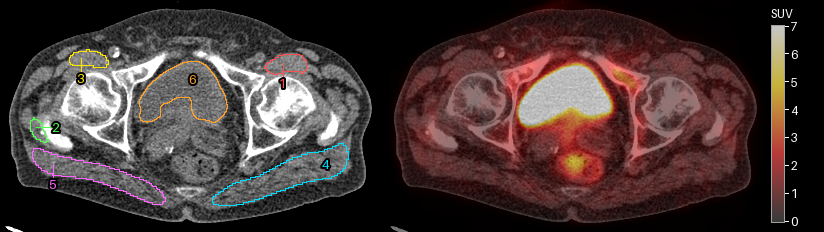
FDG PET/CT, axial slice; CT on the left, PET fused with CT on the right.
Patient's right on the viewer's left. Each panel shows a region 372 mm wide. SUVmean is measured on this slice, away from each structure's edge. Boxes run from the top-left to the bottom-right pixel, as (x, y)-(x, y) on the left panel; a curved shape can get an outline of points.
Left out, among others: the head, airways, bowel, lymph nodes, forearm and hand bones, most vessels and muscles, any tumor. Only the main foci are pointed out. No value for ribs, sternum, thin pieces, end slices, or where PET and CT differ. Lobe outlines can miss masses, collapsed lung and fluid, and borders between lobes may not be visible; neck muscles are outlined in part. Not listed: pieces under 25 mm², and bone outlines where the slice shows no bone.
Pelvic level.
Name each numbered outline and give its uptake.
1: left iliopsoas, SUVmean 0.9
2: right gluteus medius
3: right iliopsoas, SUVmean 0.8
4: left gluteus maximus, SUVmean 0.8
5: right gluteus maximus, SUVmean 0.8
6: urinary bladder, peak above SUV 7, the top of the scale
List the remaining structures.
Left femoral artery: (255, 52)-(265, 62)
Right femoral artery: (109, 46)-(119, 56)
Left femoral vein: (246, 59)-(254, 65)
Right femoral vein: (123, 54)-(128, 59)
Left hip bone: outline (200, 49) (207, 54) (219, 55) (235, 68) (263, 75) (262, 85) (252, 92) (252, 105) (280, 128) (296, 129) (294, 134) (282, 144) (246, 159) (249, 120) (243, 92) (227, 81) (208, 59) (197, 56) (195, 51); SUVmean 1.8
Right hip bone around the acetabulum: outline (163, 52) (168, 54) (156, 71) (132, 91) (126, 117) (128, 153) (90, 134) (84, 128) (106, 119) (115, 108) (118, 94) (123, 94) (112, 72) (142, 65); SUVmean 1.5
Coccyx or lowest sacrum: (177, 188)-(199, 196)
Left femur: (257, 76)-(317, 130) and (320, 112)-(339, 141); SUVmean 0.7
Right femur: (57, 72)-(120, 125) and (41, 116)-(71, 148); SUVmean 0.7
Further areas of uptake in the abdomen or pelvis: (181, 156)-(197, 168); peak SUV 5.0 in this picture.